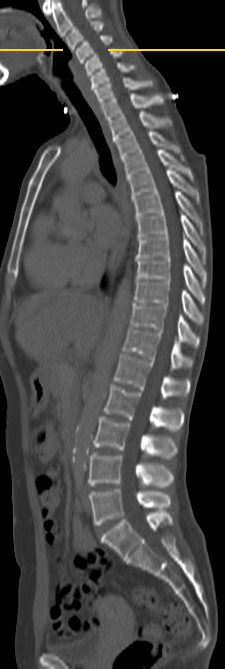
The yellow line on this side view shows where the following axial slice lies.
The slice is at C4.
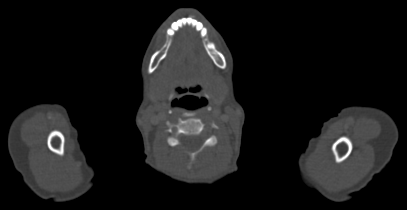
Transverse CT slice, bone window.
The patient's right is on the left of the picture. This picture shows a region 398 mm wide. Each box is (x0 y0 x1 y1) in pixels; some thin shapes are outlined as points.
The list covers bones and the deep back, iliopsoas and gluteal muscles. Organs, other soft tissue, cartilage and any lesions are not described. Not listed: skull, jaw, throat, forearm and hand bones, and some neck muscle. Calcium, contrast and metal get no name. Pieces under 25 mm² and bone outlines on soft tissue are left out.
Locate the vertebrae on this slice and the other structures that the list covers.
On this slice:
Part of C3: (183 113 193 115)
C4 vertebra: (166 119 204 133) and (168 137 177 146)
Part of C5: (191 136 216 159)
Left humerus: (331 137 351 163)
Right humerus: (47 130 65 156)